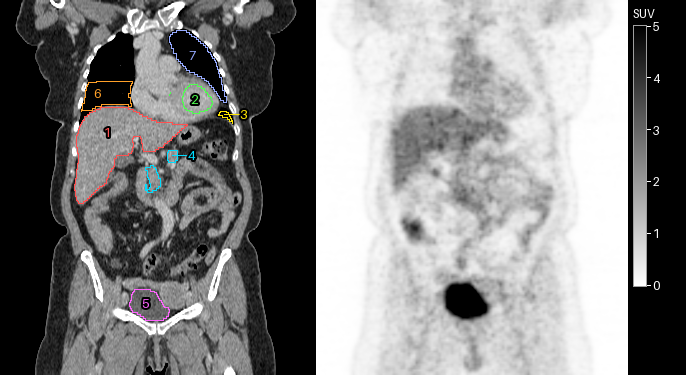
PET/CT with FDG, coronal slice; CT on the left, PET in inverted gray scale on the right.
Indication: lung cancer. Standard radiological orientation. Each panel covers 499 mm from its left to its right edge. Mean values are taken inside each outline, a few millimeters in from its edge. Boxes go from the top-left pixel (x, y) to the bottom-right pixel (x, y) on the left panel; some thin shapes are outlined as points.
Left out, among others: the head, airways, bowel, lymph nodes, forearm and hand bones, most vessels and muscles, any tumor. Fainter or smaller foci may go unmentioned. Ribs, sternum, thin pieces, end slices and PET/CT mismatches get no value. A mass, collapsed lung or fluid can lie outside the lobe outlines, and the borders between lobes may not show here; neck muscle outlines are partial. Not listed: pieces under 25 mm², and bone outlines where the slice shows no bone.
The plane lies in the middle of the trunk.
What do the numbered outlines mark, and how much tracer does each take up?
1: liver, mean SUV 2.4
2: left ventricle, mean SUV 1.4, below the liver
3: lower lobe of the left lung
4: pancreas, mean SUV 2.0, below the liver
5: bladder, peak above the display maximum of SUV 5
6: middle lobe of the right lung, mean SUV 0.5, well below the liver
7: upper lobe of the left lung, mean SUV 0.5, well below the liver
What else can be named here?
Gallbladder: (115, 156) to (130, 168); mean SUV 0.8, well below the liver
Lower lobe of the right lung: (80, 111) to (89, 121)
Upper lobe of the right lung: (87, 34) to (133, 81); mean SUV 0.5, well below the liver
Stomach with its contents: (178, 126) to (200, 145); mean SUV 1.7, below the liver
Heart muscle: (166, 79) to (218, 119); mean SUV 1.4, below the liver
Right atrium: (129, 79) to (156, 117); mean SUV 1.5, below the liver
Right ventricle: (156, 97) to (187, 121); mean SUV 1.9, below the liver
Aorta: (135, 39) to (165, 95) and (154, 197) to (174, 237); mean SUV 1.9, below the liver
Left external iliac or femoral artery: (186, 291) to (191, 295)
Right common iliac artery: (140, 242) to (153, 256)
Right iliac or femoral artery: (121, 291) to (126, 295)
Left external iliac or femoral vein: (184, 294) to (191, 305)
Right external iliac or femoral vein: (121, 294) to (127, 306)
Portal or splenic vein: (141, 154) to (158, 164) and (168, 163) to (175, 170) and (133, 137) to (138, 143); mean SUV 1.9, below the liver
Pulmonary trunk: (159, 56) to (179, 83); mean SUV 1.9, below the liver
Left gluteus medius: (225, 261) to (242, 305); mean SUV 0.9
Right gluteus medius: (68, 270) to (83, 306); mean SUV 0.9
Left gluteus minimus: (219, 268) to (231, 308); mean SUV 1.0
Right gluteus minimus: (82, 264) to (92, 297); mean SUV 0.9
Left iliopsoas muscle: (190, 257) to (218, 301) and (205, 315) to (222, 340); mean SUV 0.9
Right iliopsoas muscle: (95, 264) to (119, 306) and (88, 321) to (105, 340); mean SUV 0.9
Left acetabulum and pubis: outline (197, 302) (200, 308) (196, 316) (180, 318) (172, 323) (162, 335) (158, 335) (158, 330) (156, 329) (158, 322) (167, 321) (176, 313); mean SUV 1.3
Left iliac bone: outline (226, 247) (230, 249) (230, 256) (221, 266) (216, 293) (213, 299) (209, 299) (208, 294) (212, 279) (217, 271) (220, 255); mean SUV 1.3
Right pubis: outline (114, 309) (125, 309) (143, 321) (153, 322) (155, 331) (149, 335) (135, 321) (122, 320) (115, 316); mean SUV 1.5
Right iliac bone: outline (84, 249) (89, 251) (92, 267) (99, 279) (101, 301) (95, 295) (91, 272) (87, 264) (81, 260) (81, 253); mean SUV 1.3
Left clavicle: (158, 2) to (183, 25); mean SUV 1.1
Right clavicle: (128, 9) to (141, 27); mean SUV 1.1
Left femur: (224, 367) to (234, 374)
Left humerus: (234, 0) to (249, 12)
Right humerus: (50, 0) to (64, 8); mean SUV 1.5
Sternum: (136, 21) to (158, 31)
Right ribs: (122, 26) to (126, 33) and (108, 36) to (114, 40) and (94, 45) to (100, 51) and (87, 56) to (93, 63) and (84, 69) to (88, 78) and (82, 82) to (85, 91) and (78, 97) to (81, 108) and (74, 122) to (77, 132) and (72, 148) to (75, 156)
Left ribs: (176, 22) to (181, 29) and (192, 30) to (197, 36) and (204, 41) to (210, 48) and (213, 52) to (219, 61) and (219, 69) to (224, 76) and (223, 86) to (227, 93) and (229, 103) to (235, 113) and (234, 126) to (238, 134) and (233, 152) to (237, 160)
There is increased uptake outside the named organs at (95, 225) to (100, 230) (SUV up to 4.4 here).